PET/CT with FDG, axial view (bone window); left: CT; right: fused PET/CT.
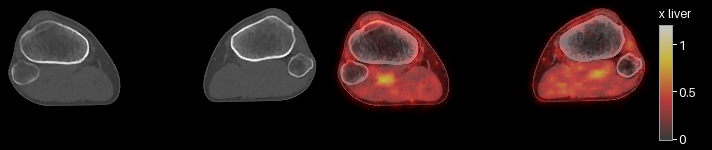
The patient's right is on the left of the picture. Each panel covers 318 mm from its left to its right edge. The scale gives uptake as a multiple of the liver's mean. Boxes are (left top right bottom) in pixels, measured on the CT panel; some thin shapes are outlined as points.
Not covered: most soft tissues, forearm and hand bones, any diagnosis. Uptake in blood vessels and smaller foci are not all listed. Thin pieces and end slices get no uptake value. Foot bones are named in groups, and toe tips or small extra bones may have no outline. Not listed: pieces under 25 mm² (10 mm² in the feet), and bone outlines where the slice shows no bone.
Lower legs.
Left fibula (288 53 313 76): mean uptake 0.1 times the liver's. The right fibula is at (11 59 38 83), mean uptake 0.1 times the liver's. Left tibia, (231 14 296 61), mean uptake 0.1 times the liver's. Right tibia, (19 19 89 64), mean uptake 0.1 times the liver's.